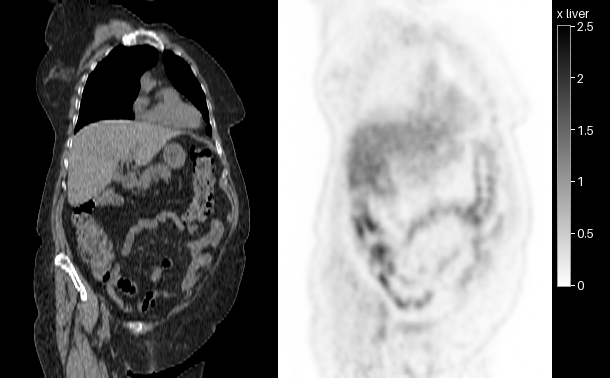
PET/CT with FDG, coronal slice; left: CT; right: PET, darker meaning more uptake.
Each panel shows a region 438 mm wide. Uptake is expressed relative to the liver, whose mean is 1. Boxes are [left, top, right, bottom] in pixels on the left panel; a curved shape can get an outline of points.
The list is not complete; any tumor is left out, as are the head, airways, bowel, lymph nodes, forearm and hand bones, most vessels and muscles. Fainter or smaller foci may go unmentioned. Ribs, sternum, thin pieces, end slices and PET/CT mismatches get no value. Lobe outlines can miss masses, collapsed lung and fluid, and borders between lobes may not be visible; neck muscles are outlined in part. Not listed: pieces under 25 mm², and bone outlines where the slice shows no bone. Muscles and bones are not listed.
The plane lies in the front part of the trunk.
Gallbladder: [113, 169, 121, 180]. Liver, [67, 119, 181, 205], here 1.0 times the whole liver's mean. Lower lobe of the right lung: [75, 116, 112, 130]. The middle lobe of the right lung is at [80, 81, 138, 118], about 0.2 x liver. The upper lobe of the left lung is at outline 163,53 173,53 174,56 178,56 179,59 186,62 189,71 198,81 202,91 203,99 206,103 208,121 204,118 199,106 194,105 192,99 177,90 173,81 170,80 164,68 and [206, 125, 210, 133], about 0.1 x liver. Upper lobe of the right lung, [89, 47, 158, 90], about 0.2 x liver. Pancreas, [136, 162, 170, 186], about 0.5 x liver. Stomach with its contents [163, 144, 185, 168]: about 0.6 x liver. The heart muscle is at [177, 103, 200, 127]. Right atrium, [132, 94, 146, 118], about 0.5 x liver. Left ventricle: [185, 109, 196, 124]. Right ventricle [147, 87, 183, 130]: about 0.6 x liver. The aorta is at [142, 75, 151, 90]. Right external iliac or femoral artery: [100, 303, 104, 311]. Right femoral vein at [102, 309, 108, 333].